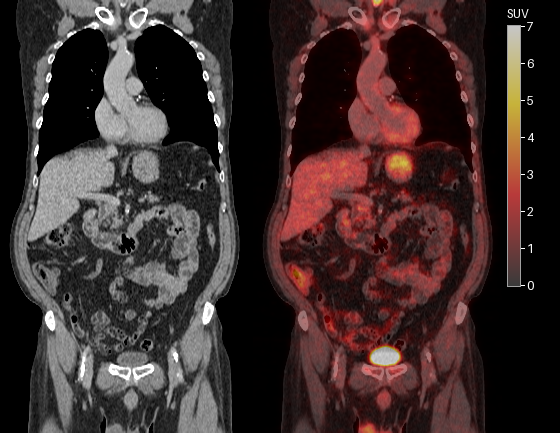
PET/CT with FDG, coronal reformat; CT on the left, PET fused with CT on the right.
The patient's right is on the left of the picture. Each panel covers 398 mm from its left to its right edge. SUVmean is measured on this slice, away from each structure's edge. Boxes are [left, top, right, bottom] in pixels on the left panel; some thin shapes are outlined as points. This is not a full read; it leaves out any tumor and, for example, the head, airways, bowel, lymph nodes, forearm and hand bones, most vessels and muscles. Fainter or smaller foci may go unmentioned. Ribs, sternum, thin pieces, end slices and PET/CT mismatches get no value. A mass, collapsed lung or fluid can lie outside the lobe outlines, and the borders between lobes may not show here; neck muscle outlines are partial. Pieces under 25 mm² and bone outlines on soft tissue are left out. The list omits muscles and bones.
The plane lies in the middle of the trunk.
On this slice:
- Urinary bladder: [117, 351, 147, 366]; peak above SUV 7, the top of the scale
- Liver: [27, 150, 113, 241]; SUVmean 2.2
- Left lower lobe: [162, 94, 218, 170]; SUVmean 0.3
- Right lower lobe: outline 62,133 98,136 87,138 74,143 66,149 52,153 42,163 38,171 38,142 41,139 61,135; SUVmean 0.2
- Right middle lobe: [38, 96, 101, 140]; SUVmean 0.3
- Left upper lobe: [135, 24, 206, 123]; SUVmean 0.3
- Right upper lobe: [48, 28, 106, 98]; SUVmean 0.3
- Pancreas: [98, 202, 120, 226] and [146, 191, 159, 201]; SUVmean 1.9
- Stomach: [132, 152, 158, 183]; SUVmean 3.3; in or next to it: peak SUV 5.0 in this picture
- Myocardium: outline 144,103 152,103 166,114 166,134 159,140 136,141 130,136 128,120 134,132 140,137 153,137 161,128 160,116 156,111 139,108; SUVmean 2.2
- Right atrium: [92, 97, 126, 141]; SUVmean 1.3
- Left ventricle: [126, 107, 160, 136]; SUVmean 1.7
- Aorta: [104, 51, 133, 113]; SUVmean 1.4
- Left external iliac or femoral artery: outline 171,345 177,352 178,365 180,366 182,380 179,380 177,376 178,369 176,360 170,350
- Right external iliac or femoral artery: outline 87,345 89,345 89,350 84,356 83,374 81,380 77,380 79,376 81,354
- Left femoral vein: [167, 351, 176, 380]; SUVmean 1.0
- Right external iliac or femoral vein: [84, 352, 93, 381]; SUVmean 1.1
- Inferior vena cava: [104, 144, 117, 156]
- Portal and splenic vein: [75, 191, 119, 203] and [139, 197, 145, 201]; SUVmean 1.2
- Pulmonary artery: [125, 77, 142, 93]; SUVmean 1.3
There is a focus of increased uptake in the lower neck, near the midline (peak SUV 6.0 in this picture), at [119, 0, 129, 5].
Further areas of uptake in the abdomen or pelvis: [41, 272, 45, 275]; peak SUV 4.2 in this picture.